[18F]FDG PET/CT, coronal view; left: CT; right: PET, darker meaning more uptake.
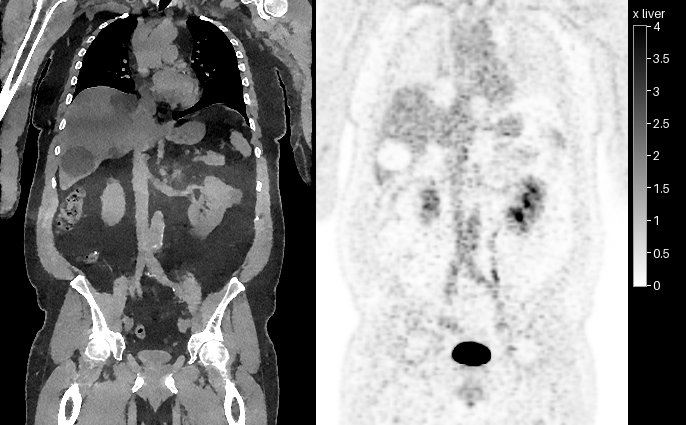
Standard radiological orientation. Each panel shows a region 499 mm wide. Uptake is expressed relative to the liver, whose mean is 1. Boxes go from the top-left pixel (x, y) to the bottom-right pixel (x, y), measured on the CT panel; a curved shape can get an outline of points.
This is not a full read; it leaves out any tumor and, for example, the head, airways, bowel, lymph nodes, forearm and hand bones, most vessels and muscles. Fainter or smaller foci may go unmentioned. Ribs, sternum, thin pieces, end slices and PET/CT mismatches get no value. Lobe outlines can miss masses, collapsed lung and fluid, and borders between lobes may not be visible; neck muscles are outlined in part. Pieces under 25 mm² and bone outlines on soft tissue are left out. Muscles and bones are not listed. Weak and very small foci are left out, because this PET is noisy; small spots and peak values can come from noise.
The plane lies in the middle of the trunk.
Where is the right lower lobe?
Outline (91, 82) (108, 82) (109, 84) (131, 87) (131, 89) (122, 90) (117, 86) (96, 83) (83, 86) (72, 98) (77, 85) (90, 84).
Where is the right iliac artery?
At (129, 277) to (135, 294) and (122, 316) to (128, 321).
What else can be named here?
Left ventricle: (180, 84) to (190, 100)
Left thyroid lobe: (170, 0) to (178, 5)
Pancreas: (204, 154) to (223, 165); mean uptake 0.5 times the liver's
Left atrium: (153, 69) to (189, 100); mean uptake 1.1 times the liver's
Portal and splenic vein: (192, 151) to (213, 159)
Right iliac vein: (124, 319) to (132, 330) and (136, 281) to (138, 284)
Left iliac artery: (169, 281) to (182, 298) and (185, 319) to (190, 325)
Aorta: (145, 24) to (176, 68) and (149, 210) to (164, 245); mean uptake 1.2 times the liver's
Right kidney: (101, 180) to (125, 225); mean uptake 1.6 times the liver's
Left upper lobe: (187, 16) to (242, 94); mean uptake 0.4 times the liver's
Right thyroid lobe: (151, 0) to (158, 4)
Stomach: (166, 120) to (205, 143); mean uptake 0.9 times the liver's; within 1 cm of its outline or inside it: peak uptake 2.6 times the liver's mean
Pulmonary artery: (161, 45) to (176, 61); mean uptake 1.3 times the liver's
Left lower lobe: outline (212, 91) (228, 91) (231, 94) (242, 95) (249, 123) (242, 113) (221, 100) (211, 101) (209, 104) (199, 106) (176, 118) (173, 116) (173, 111) (189, 109) (203, 95); mean uptake 0.2 times the liver's
Spleen: (230, 130) to (251, 154); mean uptake 0.8 times the liver's
Right upper lobe: (81, 15) to (135, 65); mean uptake 0.3 times the liver's
Right atrium: (141, 84) to (154, 98)
Left common iliac artery: (157, 246) to (159, 250)
Inferior vena cava: (132, 140) to (150, 251) and (138, 96) to (155, 116); mean uptake 1.1 times the liver's
Right middle lobe: (77, 61) to (132, 88); mean uptake 0.4 times the liver's
Left iliac vein: (146, 254) to (168, 284) and (178, 319) to (187, 333); mean uptake 1.3 times the liver's
Left adrenal gland: (173, 167) to (181, 178)
Right common iliac vein: (135, 252) to (146, 278); mean uptake 1.0 times the liver's
Left kidney: (188, 175) to (237, 233); mean uptake 1.9 times the liver's
Myocardium: (179, 74) to (198, 108); mean uptake 0.9 times the liver's
Urinary bladder: (138, 350) to (170, 363); peak above 4 times the liver's mean, the top of the scale
Liver: outline (147, 107) (146, 109) (148, 110) (146, 111) (149, 112) (150, 118) (153, 119) (155, 126) (157, 127) (158, 125) (159, 127) (159, 130) (156, 130) (153, 144) (149, 145) (145, 139) (142, 139) (124, 151) (120, 159) (114, 163) (100, 161) (90, 171) (66, 171) (65, 173) (70, 177) (75, 177) (75, 180) (67, 188) (61, 188) (58, 181) (58, 170) (61, 169) (58, 160) (62, 154) (59, 142) (60, 136) (65, 129) (66, 134) (67, 130) (71, 137) (75, 135) (74, 139) (76, 141) (73, 142) (74, 144) (78, 143) (77, 135) (79, 132) (81, 138) (85, 139) (87, 144) (86, 135) (89, 140) (91, 138) (88, 134) (90, 132) (91, 138) (94, 136) (96, 140) (95, 132) (97, 134) (100, 129) (102, 134) (106, 130) (103, 135) (108, 132) (111, 139) (113, 131) (115, 134) (116, 130) (117, 134) (118, 129) (122, 131) (121, 127) (125, 132) (127, 130) (124, 128) (125, 124) (133, 125) (131, 124) (133, 123) (132, 114) (136, 110) (139, 110) (139, 114) (142, 117) and (70, 85) to (134, 120) and (80, 129) to (85, 134); mean uptake on this slice 0.7 times the whole liver's mean
On PET there is increased uptake at (135, 341) to (174, 365), in or next to the urinary bladder (peak above 4 times the liver's mean, the top of the scale). On PET there is increased uptake at (192, 184) to (223, 224) and (205, 227) to (208, 230), in or next to the left kidney (brightest of these: peak above 4 times the liver's mean, the top of the scale). Increased uptake in or close to the right kidney lies at (107, 202) to (118, 209), (110, 191) to (117, 194) and (116, 196) to (121, 200); highest among them: peak uptake 3.1 times the liver's mean. The bladder's uptake reaches beyond its CT outline.